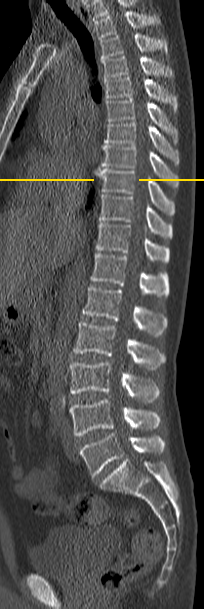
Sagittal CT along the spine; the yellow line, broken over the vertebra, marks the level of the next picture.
Level: T9.
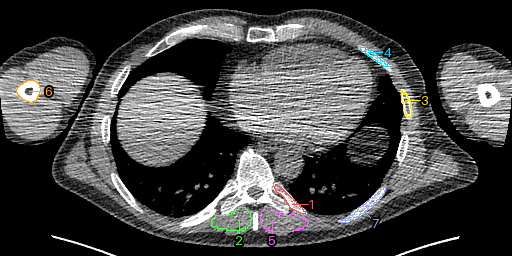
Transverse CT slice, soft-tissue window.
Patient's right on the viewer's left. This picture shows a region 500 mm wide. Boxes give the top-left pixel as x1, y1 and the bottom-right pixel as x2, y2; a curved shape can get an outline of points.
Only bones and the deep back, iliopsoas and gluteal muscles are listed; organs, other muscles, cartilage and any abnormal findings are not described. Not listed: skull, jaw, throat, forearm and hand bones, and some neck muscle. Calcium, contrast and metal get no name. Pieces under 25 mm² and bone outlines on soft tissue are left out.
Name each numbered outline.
1: left 9th rib
2: right deep back muscles
3: left 6th rib
4: left 5th rib
5: left deep back muscles
6: right humerus
7: left 8th rib
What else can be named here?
Part of T8: x1=254 y1=212 x2=257 y2=230
T9 vertebra: x1=221 y1=150 x2=288 y2=213
Left 7th rib: x1=397 y1=135 x2=407 y2=160
Right 5th rib: x1=147 y1=35 x2=171 y2=56
Right 6th rib: x1=112 y1=67 x2=128 y2=91
Right 7th rib: x1=101 y1=117 x2=110 y2=140
Right 8th rib: x1=112 y1=174 x2=137 y2=210
Right 9th rib: outline 233,182 236,185 234,191 222,198 222,202 211,216 193,225 181,225 184,220 198,214 212,203
Sternum: x1=246 y1=27 x2=275 y2=41
Left humerus: x1=477 y1=83 x2=499 y2=106